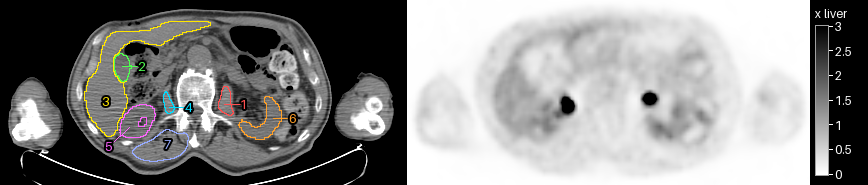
[18F]FDG PET/CT, axial slice; CT on the left, PET in inverted gray scale on the right.
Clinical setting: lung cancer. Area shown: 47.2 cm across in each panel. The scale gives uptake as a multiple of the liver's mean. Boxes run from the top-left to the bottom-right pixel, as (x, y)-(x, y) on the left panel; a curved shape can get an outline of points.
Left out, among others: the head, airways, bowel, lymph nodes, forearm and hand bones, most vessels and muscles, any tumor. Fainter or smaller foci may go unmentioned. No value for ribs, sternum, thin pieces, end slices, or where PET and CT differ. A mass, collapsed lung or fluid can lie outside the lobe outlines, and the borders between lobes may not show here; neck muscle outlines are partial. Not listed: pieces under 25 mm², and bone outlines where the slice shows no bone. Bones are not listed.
Abdominal level.
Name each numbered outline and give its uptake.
1: left psoas, mean uptake 0.2 times the liver's
2: gallbladder, mean uptake 0.3 times the liver's
3: liver, mean uptake on this slice 1.0 times the whole liver's mean
4: right psoas
5: right kidney, mean uptake 1.2 times the liver's
6: left kidney, mean uptake 1.3 times the liver's
7: right deep back muscles, mean uptake 0.4 times the liver's
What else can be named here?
Stomach: (228, 26)-(279, 57); mean uptake 0.3 times the liver's
Aorta: (187, 45)-(211, 66); mean uptake 0.8 times the liver's
Left deep back muscles: (202, 127)-(261, 163); mean uptake 0.3 times the liver's
On PET there is increased uptake at (153, 96)-(167, 114), in or next to the right kidney (peak above 3 times the liver's mean, the top of the scale).
There is also increased uptake at (235, 92)-(250, 105) (peak above 3 times the liver's mean, the top of the scale).